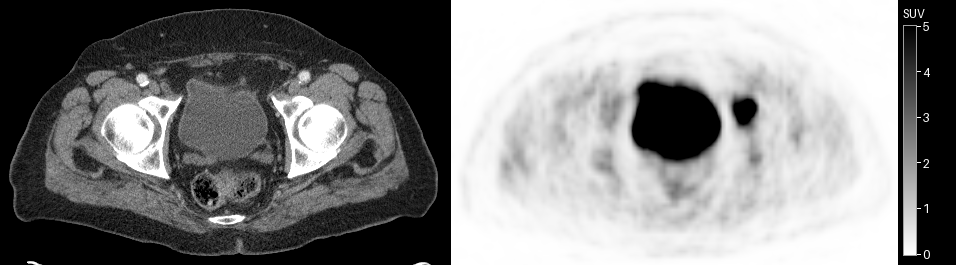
FDG PET/CT, axial slice; CT on the left, PET in inverted gray scale on the right.
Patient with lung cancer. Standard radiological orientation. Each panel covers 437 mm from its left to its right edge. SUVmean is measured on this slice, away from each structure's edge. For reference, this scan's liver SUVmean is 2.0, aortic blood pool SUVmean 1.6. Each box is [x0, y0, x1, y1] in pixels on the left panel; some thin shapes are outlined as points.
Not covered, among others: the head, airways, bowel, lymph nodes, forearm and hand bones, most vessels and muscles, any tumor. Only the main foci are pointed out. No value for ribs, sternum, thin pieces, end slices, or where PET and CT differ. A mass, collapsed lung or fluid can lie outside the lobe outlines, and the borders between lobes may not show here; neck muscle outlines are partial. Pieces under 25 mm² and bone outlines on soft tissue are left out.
The slice passes through the pelvis.
Outlined structures:
Urinary bladder: [179, 79, 266, 158]; peak above SUV 5, the top of the scale
Left external iliac or femoral artery: [298, 71, 310, 82]
Right external iliac or femoral artery: [137, 74, 147, 85]
Left external iliac or femoral vein: [288, 79, 301, 93]
Right external iliac or femoral vein: [148, 80, 159, 93]
Left gluteus maximus: outline 397,166 402,169 401,181 384,195 332,205 288,227 263,228 257,225 257,220 275,206 312,186 339,180 370,179; SUVmean 0.7
Right gluteus maximus: outline 55,171 88,182 150,189 194,217 199,228 185,230 128,208 68,198 52,187; SUVmean 0.6
Left gluteus medius: [357, 122, 390, 173]; SUVmean 0.8
Right gluteus medius: [52, 119, 91, 176]; SUVmean 1.3
Left gluteus minimus: [342, 108, 370, 161]; SUVmean 0.7
Right gluteus minimus: outline 83,122 91,141 110,155 117,163 116,167 101,164 83,153 80,147 80,126; SUVmean 0.8
Left iliopsoas: [305, 74, 345, 99]; SUVmean 1.0
Right iliopsoas: [101, 79, 139, 99]; SUVmean 1.1
Left hip bone around the acetabulum: outline 272,95 277,100 293,99 297,95 307,97 311,105 304,117 305,133 314,145 333,146 338,153 319,167 288,178 291,143 285,119 272,102; SUVmean 1.4 outside the focus
Right hip bone around the acetabulum: [120, 97, 181, 178]; SUVmean 1.5
Sacrum: [209, 216, 244, 224]
Left femur: [298, 103, 347, 152]; SUVmean 0.8
Right femur: [101, 103, 154, 155]; SUVmean 0.8
A focus of increased uptake lies in the left hip bone around the acetabulum, at [282, 98, 305, 125]; peak above SUV 5, the top of the scale.